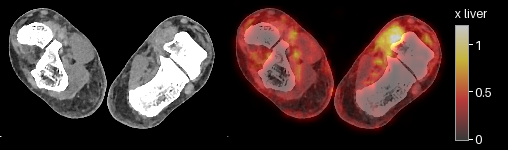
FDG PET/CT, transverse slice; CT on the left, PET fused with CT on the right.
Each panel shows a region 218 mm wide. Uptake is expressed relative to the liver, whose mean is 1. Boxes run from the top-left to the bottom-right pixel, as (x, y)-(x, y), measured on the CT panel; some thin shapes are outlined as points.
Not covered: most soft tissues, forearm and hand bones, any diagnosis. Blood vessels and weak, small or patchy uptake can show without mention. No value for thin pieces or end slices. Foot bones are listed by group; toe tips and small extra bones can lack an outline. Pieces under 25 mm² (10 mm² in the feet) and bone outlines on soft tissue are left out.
The slice passes through the ankles or feet.
Anatomy and uptake:
- Left tarsal bones: (129, 32)-(206, 117); mean uptake 0.1 times the liver's
- Right tarsal bones: (18, 21)-(68, 92); mean uptake 0.2 times the liver's
A focus of increased uptake lies in the left ankle or foot, next to the left tarsal bones, at (158, 27)-(175, 47); peak over 1.2 x liver, where the scale ends. Blood vessels and other physiologic uptake can look like this, as can disease.